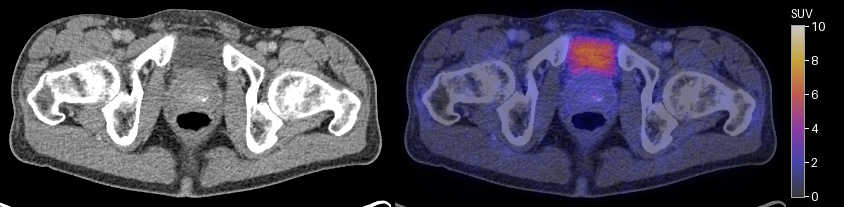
PET/CT with FDG, axial view; left: CT; right: fused PET/CT.
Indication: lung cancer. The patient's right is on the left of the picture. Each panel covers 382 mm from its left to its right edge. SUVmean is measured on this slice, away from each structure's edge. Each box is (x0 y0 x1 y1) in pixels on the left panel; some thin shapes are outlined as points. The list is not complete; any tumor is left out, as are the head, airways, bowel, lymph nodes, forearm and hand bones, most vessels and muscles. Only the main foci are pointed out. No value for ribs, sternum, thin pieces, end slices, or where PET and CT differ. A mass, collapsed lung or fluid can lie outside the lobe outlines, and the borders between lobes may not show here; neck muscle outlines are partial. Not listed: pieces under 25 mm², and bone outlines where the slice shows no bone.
Pelvic level.
| Structure | Location | Uptake |
|---|---|---|
| urinary bladder | (174 39 220 75) | peak SUV 6.8 in this picture |
| left femoral artery | (269 42 277 50) | - |
| right femoral artery | (112 30 120 38) | - |
| left femoral vein | (256 41 268 53) | - |
| right femoral vein | (121 30 134 41) | - |
| left gluteus maximus | (204 134 362 183) | SUVmean about 0.7 |
| right gluteus maximus | (29 125 171 181) | SUVmean about 0.7 |
| left iliopsoas | (280 42 309 67) | SUVmean about 0.9 |
| right iliopsoas | (79 29 112 53) | SUVmean about 1.0 |
| left acetabulum, superior pubic ramus and ischium | outline 224,44 231,45 263,68 255,98 271,105 282,116 276,141 262,152 253,152 247,146 246,94 252,81 246,70 230,70 224,66 221,55 | SUVmean about 0.8 |
| right acetabulum, superior pubic ramus and ischium | outline 166,34 175,36 168,63 160,66 146,61 135,71 142,98 134,138 128,144 115,143 107,130 103,108 116,96 132,92 130,65 | SUVmean about 0.9 |
| left femur | (268 71 360 135) | SUVmean about 0.6 |
| right femur | (27 59 119 124) | SUVmean about 0.7 |